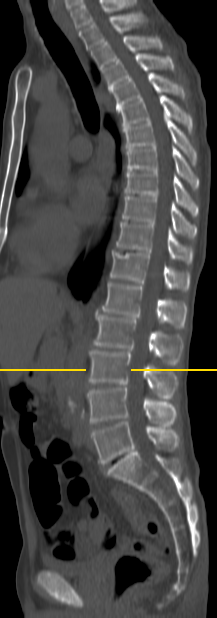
Sagittal CT along the spine; the yellow line, broken over the vertebra, marks the level of the next picture.
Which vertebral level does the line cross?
The line runs through the body of L3.
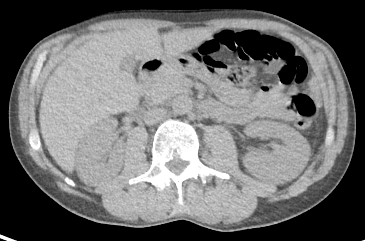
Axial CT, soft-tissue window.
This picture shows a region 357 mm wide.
Body composition at L3:
Subcutaneous fat: 73 cm²
Visceral fat: 34 cm²
Skeletal muscle: 163 cm², mean density 37 HU